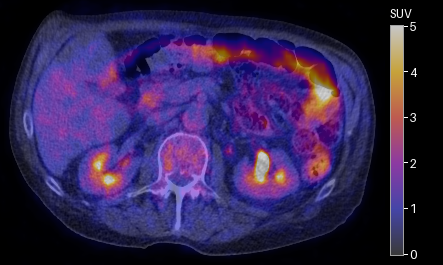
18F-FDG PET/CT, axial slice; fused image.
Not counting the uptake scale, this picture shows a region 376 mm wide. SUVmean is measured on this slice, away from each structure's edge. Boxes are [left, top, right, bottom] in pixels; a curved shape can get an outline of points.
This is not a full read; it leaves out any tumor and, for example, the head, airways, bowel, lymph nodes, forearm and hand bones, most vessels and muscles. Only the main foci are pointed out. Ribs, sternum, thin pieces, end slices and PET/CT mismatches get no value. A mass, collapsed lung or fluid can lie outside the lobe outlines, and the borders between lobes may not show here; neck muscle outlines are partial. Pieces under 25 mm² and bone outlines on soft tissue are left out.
Abdomen.
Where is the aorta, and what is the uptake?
At [183, 104, 208, 129]; SUVmean 1.4.
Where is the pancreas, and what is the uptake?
At [158, 78, 219, 103]; SUVmean 1.2.
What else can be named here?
Right kidney: [78, 144, 139, 194]; SUVmean 2.5
Left deep back muscles: [184, 199, 250, 240]; SUVmean 0.7
Vertebra: outline 175,133 194,134 202,139 206,148 203,181 219,198 202,192 195,195 187,190 180,201 177,229 177,195 174,190 167,189 163,194 146,190 133,197 127,195 157,180 160,174 158,150 164,139; SUVmean 2.0
Left rib: [317, 179, 334, 198]
Gallbladder: [89, 82, 120, 95]; SUVmean 1.8
Right ribs: [24, 111, 33, 135] and [46, 176, 62, 194]
Right psoas: [141, 148, 153, 178]
Right deep back muscles: [103, 199, 173, 234]; SUVmean 0.7
Liver: [34, 33, 128, 175]; SUVmean 1.4
Left psoas: [212, 147, 223, 186]
Left kidney: [234, 150, 299, 198]; SUVmean 2.2
Inferior vena cava: [147, 110, 170, 124]
On PET there is increased uptake at [255, 151, 268, 182] and [276, 173, 282, 180], in or next to the left kidney (brightest of these: peak above SUV 5, the top of the scale). On PET there is increased uptake at [94, 160, 101, 170] and [104, 175, 115, 184], in or next to the right kidney (highest among them: peak above SUV 5, the top of the scale).
There is increased uptake outside the named organs at [311, 76, 334, 106] and [218, 53, 224, 59] (brightest of these: peak above SUV 5, the top of the scale).